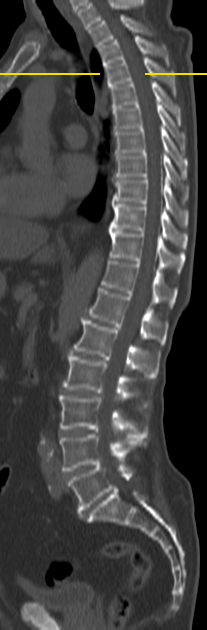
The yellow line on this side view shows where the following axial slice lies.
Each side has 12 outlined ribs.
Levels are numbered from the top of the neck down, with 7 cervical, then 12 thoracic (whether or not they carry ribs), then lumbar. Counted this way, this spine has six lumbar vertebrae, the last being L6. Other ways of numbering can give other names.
The slice is at T4.
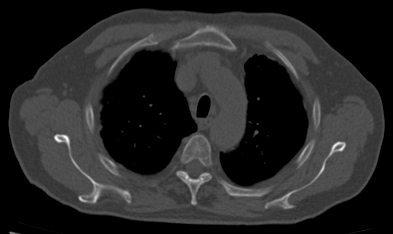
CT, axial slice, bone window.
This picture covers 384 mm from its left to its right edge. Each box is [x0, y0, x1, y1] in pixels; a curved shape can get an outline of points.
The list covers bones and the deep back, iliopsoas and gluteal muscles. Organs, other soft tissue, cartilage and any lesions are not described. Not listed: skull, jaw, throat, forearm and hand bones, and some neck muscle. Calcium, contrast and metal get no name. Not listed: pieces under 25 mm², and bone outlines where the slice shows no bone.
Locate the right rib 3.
At [87, 106, 93, 131].
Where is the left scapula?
Outline 338,141 345,143 344,148 334,152 326,160 324,169 316,179 290,195 289,202 292,207 285,208 277,204 265,207 268,201 282,197 310,182 318,173 331,146.
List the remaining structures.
Left rib 2: [274, 49, 298, 79]
Right paraspinal muscles: [159, 180, 187, 201]
T4: [181, 135, 210, 165] and outline 179,171 191,178 210,175 209,181 199,185 196,189 195,204 191,204 193,197 187,183 177,176
Sternum: [174, 26, 236, 50]
Left rib 5: [222, 181, 269, 196]
Right rib 4: [99, 155, 119, 176]
Left paraspinal muscles: [199, 185, 226, 204]
Right scapula: outline 56,134 69,137 72,157 87,174 99,183 120,185 130,193 130,201 111,189 102,189 94,202 80,200 79,196 87,194 92,185 72,162 67,145 54,139
Right rib 2: [108, 35, 152, 74]
Left rib 4: [296, 141, 313, 168]
Left rib 3: [313, 100, 320, 128]